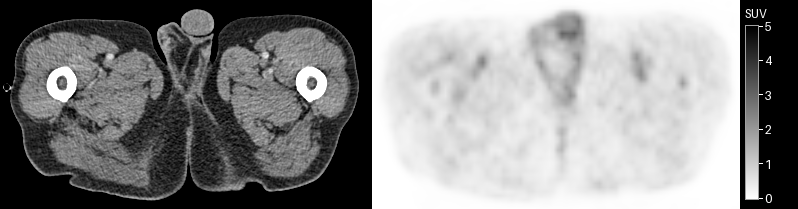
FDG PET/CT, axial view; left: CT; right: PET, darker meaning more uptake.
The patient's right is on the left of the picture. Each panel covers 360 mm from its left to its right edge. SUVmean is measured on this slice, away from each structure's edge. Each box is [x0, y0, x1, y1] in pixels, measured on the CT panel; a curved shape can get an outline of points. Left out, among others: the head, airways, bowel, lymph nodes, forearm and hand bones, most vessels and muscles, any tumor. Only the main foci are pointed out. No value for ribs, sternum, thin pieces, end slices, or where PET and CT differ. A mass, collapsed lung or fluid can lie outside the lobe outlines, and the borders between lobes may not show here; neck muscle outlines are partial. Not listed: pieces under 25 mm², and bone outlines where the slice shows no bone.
Level of the upper thighs, below the pelvic bones.
Left gluteus maximus, [263, 124, 313, 170], mean SUV 0.7. Right gluteus maximus [54, 126, 134, 179]: mean SUV 0.6. The left femur is at [296, 66, 326, 100], mean SUV 0.9. Right femur [46, 66, 76, 101]: mean SUV 0.8.